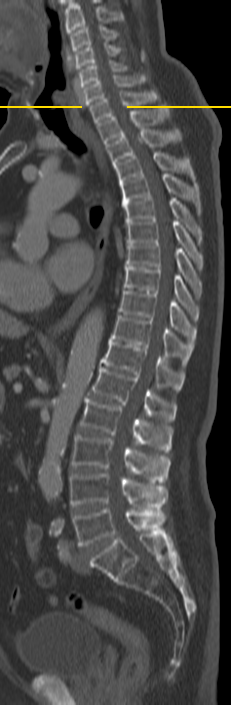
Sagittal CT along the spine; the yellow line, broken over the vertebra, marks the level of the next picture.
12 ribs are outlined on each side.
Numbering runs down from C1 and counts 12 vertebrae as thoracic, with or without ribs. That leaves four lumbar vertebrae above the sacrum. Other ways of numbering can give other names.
Level: C7.
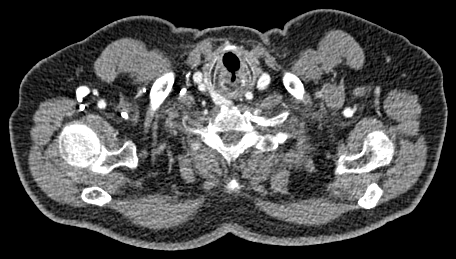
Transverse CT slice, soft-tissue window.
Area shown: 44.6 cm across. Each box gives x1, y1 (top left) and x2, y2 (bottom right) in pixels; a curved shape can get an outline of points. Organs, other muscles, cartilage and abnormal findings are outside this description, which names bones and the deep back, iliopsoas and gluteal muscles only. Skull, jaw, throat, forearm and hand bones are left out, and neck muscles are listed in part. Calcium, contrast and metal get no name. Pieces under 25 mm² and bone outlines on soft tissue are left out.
| Structure | Location |
|---|---|
| C7 vertebra | x1=183 y1=111 x2=256 y2=161 |
| part of T1 | x1=257 y1=136 x2=276 y2=150 and x1=229 y1=180 x2=236 y2=187 |
| left 1st rib | x1=278 y1=134 x2=286 y2=141 |
| left clavicle | x1=283 y1=72 x2=304 y2=99 |
| right clavicle | x1=150 y1=72 x2=173 y2=112 |
| right humerus | x1=59 y1=123 x2=101 y2=168 |
| left scapula | x1=336 y1=131 x2=393 y2=177 and x1=359 y1=181 x2=381 y2=207 |
| right scapula | x1=87 y1=142 x2=137 y2=173 and x1=82 y1=186 x2=110 y2=205 |
| left deep back muscles | x1=241 y1=151 x2=270 y2=185 |
| right deep back muscles | x1=193 y1=149 x2=223 y2=181 |